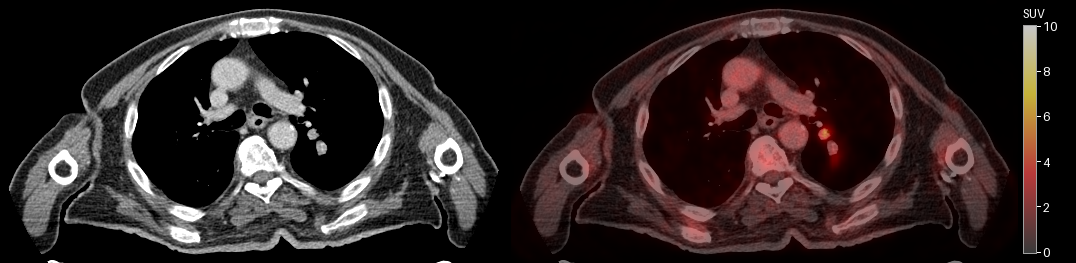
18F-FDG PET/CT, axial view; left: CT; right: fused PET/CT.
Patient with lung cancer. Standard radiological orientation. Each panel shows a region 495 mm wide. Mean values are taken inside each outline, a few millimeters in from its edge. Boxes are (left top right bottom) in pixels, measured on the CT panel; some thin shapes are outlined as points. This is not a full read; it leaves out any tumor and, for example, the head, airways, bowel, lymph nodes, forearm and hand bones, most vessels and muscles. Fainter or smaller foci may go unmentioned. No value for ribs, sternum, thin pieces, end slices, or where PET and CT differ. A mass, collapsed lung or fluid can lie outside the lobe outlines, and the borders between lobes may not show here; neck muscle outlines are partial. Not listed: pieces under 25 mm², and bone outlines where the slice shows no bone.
Chest.
| Structure | Location | Uptake |
|---|---|---|
| lower lobe of the left lung | (292 130 380 189) | mean SUV 0.5 |
| lower lobe of the right lung | (144 132 238 206) | mean SUV 0.7 |
| upper lobe of the left lung | (250 32 382 142) | mean SUV 0.5 |
| upper lobe of the right lung | (133 40 235 169) | mean SUV 0.6 |
| aorta | (212 58 249 88) and (267 121 297 148) | mean SUV 2.3 |
| pulmonary artery | (258 80 303 112) | mean SUV 1.8 |
| left paraspinal muscles | (272 190 305 212) | mean SUV 1.0 |
| right paraspinal muscles | (230 195 263 217) | mean SUV 1.0 |
| left humerus | (435 138 462 174) | mean SUV 1.1 |
| right humerus | (49 149 77 184) | mean SUV 0.8 |
| left scapula | outline 361,204 364,205 365,212 357,220 327,232 323,231 322,226 334,222 345,212 | mean SUV 1.3 |
| right scapula | (170 227 198 241) | mean SUV 1.8 |
| sternum | (233 19 269 35) | - |
| vertebrae (parts of two levels) | (239 136 277 174) and (267 178 278 183) and (246 181 280 202) | mean SUV 2.4 |
| right ribs | (156 47 186 74) and (126 109 137 137) and (129 163 152 194) and (173 206 203 220) | - |
| left ribs | (330 36 360 59) and (380 90 391 119) and (373 136 388 165) and (280 168 313 193) and (340 180 368 200) | - |
Focal uptake in the left lung field, in or next to the upper lobe of the left lung, at (310 128 318 138): SUV up to 5.3 here.